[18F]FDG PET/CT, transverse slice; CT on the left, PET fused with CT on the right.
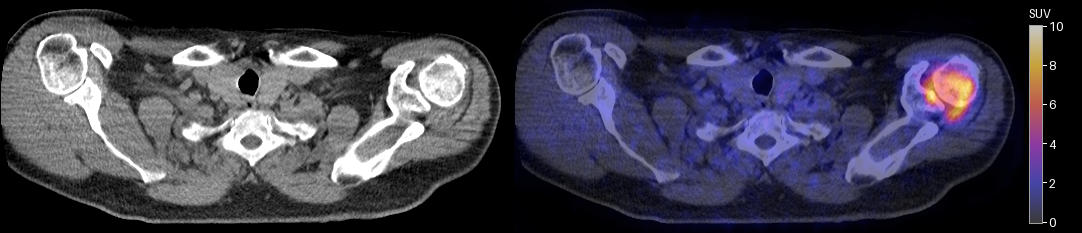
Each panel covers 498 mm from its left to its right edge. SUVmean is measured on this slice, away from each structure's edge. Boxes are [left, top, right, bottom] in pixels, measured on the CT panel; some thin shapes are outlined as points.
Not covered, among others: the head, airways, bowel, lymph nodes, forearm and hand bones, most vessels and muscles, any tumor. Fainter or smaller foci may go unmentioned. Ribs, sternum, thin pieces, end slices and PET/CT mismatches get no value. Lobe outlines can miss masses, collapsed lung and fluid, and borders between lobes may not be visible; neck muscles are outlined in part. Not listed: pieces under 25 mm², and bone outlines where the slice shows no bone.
Lower neck and top of the chest.
Left thyroid lobe, [258, 72, 284, 103], SUVmean 2.0. Right thyroid lobe, [222, 71, 240, 105], SUVmean 1.4. Left deep back muscles, [258, 150, 297, 181], SUVmean 1.1. Right deep back muscles, [204, 153, 245, 183], SUVmean 1.2. The left clavicle is at [271, 47, 337, 66], SUVmean 0.9. The right clavicle is at [173, 46, 224, 65], SUVmean 1.1. Left humerus [418, 54, 465, 107]: overlapped by the focus. Right humerus [37, 33, 87, 94]: SUVmean 0.8. The left scapula is at outline 408,61 412,61 413,66 405,82 417,89 430,106 426,111 411,115 424,127 423,131 402,144 380,172 365,179 356,174 340,173 334,180 334,158 340,146 362,129 394,115 387,101 391,77 400,65, SUVmean 1.5. Right scapula, outline 87,76 104,85 99,115 102,130 109,141 137,165 160,173 159,177 145,181 132,165 109,152 104,140 93,130 84,109 64,99 and [90, 44, 111, 68], SUVmean 1.4. The vertebra is at outline 248,113 249,116 254,113 262,115 275,136 293,138 294,144 278,144 251,164 236,150 215,143 235,126 235,119, SUVmean 1.6. Right rib: [183, 125, 210, 140]. The left rib is at [273, 120, 314, 138].
Increased uptake at the edge of the left humerus covers [406, 65, 461, 123] (peak SUV 8.8 in this picture).